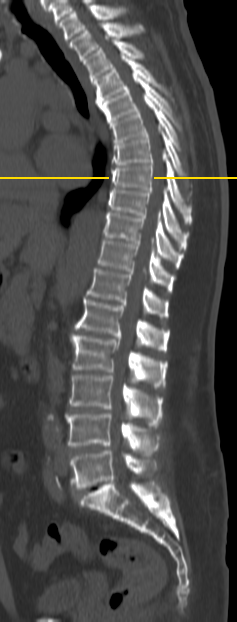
Sagittal CT along the spine; the yellow line, broken over the vertebra, marks the level of the next picture.
The slice is at T8.
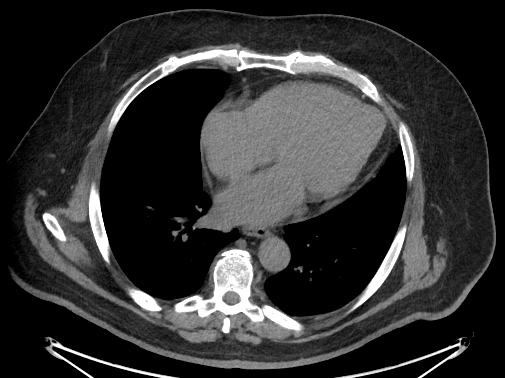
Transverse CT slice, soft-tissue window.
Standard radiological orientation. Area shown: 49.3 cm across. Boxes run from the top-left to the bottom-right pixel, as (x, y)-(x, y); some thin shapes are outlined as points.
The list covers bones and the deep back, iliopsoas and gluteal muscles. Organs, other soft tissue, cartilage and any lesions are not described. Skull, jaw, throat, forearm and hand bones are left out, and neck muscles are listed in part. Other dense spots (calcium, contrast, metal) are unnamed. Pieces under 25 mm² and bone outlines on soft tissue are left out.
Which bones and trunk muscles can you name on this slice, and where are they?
| Structure | Location |
|---|---|
| part of T7 | (223, 318)-(228, 331) |
| T8 | (199, 250)-(262, 321) |
| left rib 5 | (363, 82)-(380, 102) |
| left rib 6 | (400, 127)-(413, 181) |
| left rib 7 | outline (403, 231) (400, 249) (386, 277) (361, 304) (351, 310) |
| left rib 8 | (263, 306)-(298, 327) |
| right rib 5 | outline (170, 59) (170, 70) (145, 87) (108, 132) (112, 116) (131, 88) |
| right rib 6 | (90, 192)-(108, 262) |
| right rib 7 | (134, 292)-(160, 310) |
| right rib 8 | (174, 296)-(203, 311) |
| sternum | (238, 52)-(292, 70) |
| right scapula | (43, 213)-(65, 240) |
| left paraspinal muscles | (233, 316)-(281, 338) |
| right paraspinal muscles | (175, 313)-(221, 331) |